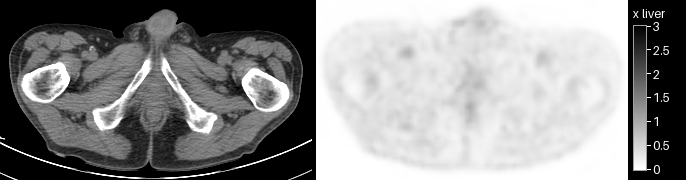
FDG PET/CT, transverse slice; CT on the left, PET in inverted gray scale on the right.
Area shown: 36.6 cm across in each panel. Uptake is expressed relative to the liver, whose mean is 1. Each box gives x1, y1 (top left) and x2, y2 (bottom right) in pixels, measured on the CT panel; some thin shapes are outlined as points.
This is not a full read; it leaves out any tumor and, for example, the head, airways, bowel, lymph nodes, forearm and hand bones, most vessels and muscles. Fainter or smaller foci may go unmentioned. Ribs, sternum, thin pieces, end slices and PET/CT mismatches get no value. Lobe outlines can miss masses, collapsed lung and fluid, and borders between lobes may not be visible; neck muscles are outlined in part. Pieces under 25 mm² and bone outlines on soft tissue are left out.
Pelvis.
| Structure | Location | Uptake |
|---|---|---|
| left gluteus maximus | x1=176 y1=113 x2=268 y2=159 | about 0.3 x liver |
| right gluteus maximus | x1=32 y1=105 x2=129 y2=156 | about 0.4 x liver |
| left iliopsoas muscle | x1=235 y1=58 x2=253 y2=72 | - |
| right iliopsoas muscle | x1=61 y1=55 x2=79 y2=70 | about 0.4 x liver |
| left ischium and pubis | outline 162,58 166,60 190,100 216,116 208,132 195,131 188,124 186,111 161,70 | about 0.4 x liver |
| right ischium and pubis | outline 147,59 150,60 150,69 123,104 118,123 112,128 101,130 95,122 93,110 106,107 119,99 | about 0.4 x liver |
| left femur | x1=242 y1=68 x2=288 y2=111 | about 0.3 x liver |
| right femur | x1=22 y1=63 x2=69 y2=102 | about 0.3 x liver |